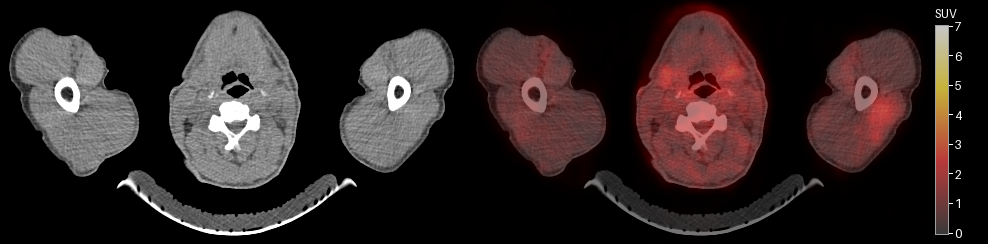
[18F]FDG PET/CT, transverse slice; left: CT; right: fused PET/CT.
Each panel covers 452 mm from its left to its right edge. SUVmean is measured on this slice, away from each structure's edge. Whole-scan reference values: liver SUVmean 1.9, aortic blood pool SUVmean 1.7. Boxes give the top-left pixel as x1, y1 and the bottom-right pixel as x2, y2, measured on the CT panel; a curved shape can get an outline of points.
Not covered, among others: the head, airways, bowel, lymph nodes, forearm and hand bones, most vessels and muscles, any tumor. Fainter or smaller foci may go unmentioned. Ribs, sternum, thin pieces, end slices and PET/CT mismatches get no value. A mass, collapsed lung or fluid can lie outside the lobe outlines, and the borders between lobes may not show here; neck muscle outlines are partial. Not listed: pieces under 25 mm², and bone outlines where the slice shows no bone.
Middle of the neck.
Outlined structures:
Left humerus: x1=388 y1=75 x2=410 y2=109; SUVmean 0.8
Right humerus: x1=55 y1=77 x2=79 y2=112; SUVmean 0.8
Cervical vertebrae (parts of two levels): x1=225 y1=101 x2=242 y2=111 and x1=209 y1=104 x2=259 y2=133 and x1=212 y1=128 x2=239 y2=150